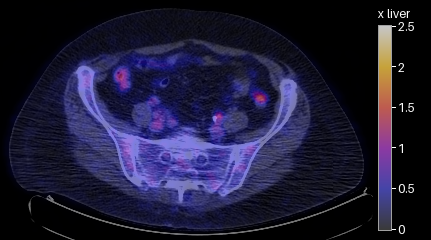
FDG PET/CT, transverse slice; PET fused with CT.
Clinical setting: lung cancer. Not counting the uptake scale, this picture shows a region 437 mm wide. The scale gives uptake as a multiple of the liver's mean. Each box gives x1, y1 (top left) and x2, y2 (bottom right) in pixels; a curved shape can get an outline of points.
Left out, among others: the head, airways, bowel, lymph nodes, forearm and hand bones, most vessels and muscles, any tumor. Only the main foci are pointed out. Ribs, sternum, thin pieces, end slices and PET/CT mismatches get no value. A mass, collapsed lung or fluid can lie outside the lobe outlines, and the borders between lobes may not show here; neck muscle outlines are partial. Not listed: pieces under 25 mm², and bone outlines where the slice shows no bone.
Pelvis.
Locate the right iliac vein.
At x1=150 y1=120 x2=162 y2=131.
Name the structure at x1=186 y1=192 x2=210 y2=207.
Left deep back muscles, mean uptake 0.3 times the liver's.
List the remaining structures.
Left iliacus: outline 278,101 278,113 272,127 253,140 245,140 243,137 246,134 263,126 272,117
Sacrum: x1=134 y1=134 x2=235 y2=200; mean uptake 0.5 times the liver's
Right gluteus maximus: outline 75,143 111,166 139,195 117,189 83,166 74,156 72,148; mean uptake 0.2 times the liver's
Right iliac artery: x1=153 y1=112 x2=159 y2=117
Right ilium: outline 81,66 88,67 93,72 93,96 103,118 116,130 134,136 134,159 140,178 139,186 126,177 115,142 86,107 78,92 75,72; mean uptake 0.6 times the liver's
Left psoas: x1=221 y1=111 x2=246 y2=131; mean uptake 0.2 times the liver's
Right iliacus: outline 98,100 103,103 113,117 134,126 135,131 128,133 111,125 101,113
Right psoas: x1=132 y1=104 x2=152 y2=126; mean uptake 0.4 times the liver's
Right gluteus medius: outline 68,97 79,104 112,144 117,156 115,163 104,158 69,129 64,109; mean uptake 0.3 times the liver's
Left ilium: outline 284,79 293,81 296,86 296,101 290,115 279,130 257,150 241,185 225,195 220,195 219,192 227,183 235,164 236,147 260,139 277,120 282,100 280,84; mean uptake 0.5 times the liver's
Left iliac artery: x1=213 y1=115 x2=221 y2=123
Left gluteus medius: outline 300,104 306,106 308,113 307,127 300,142 263,170 250,174 259,153 287,128; mean uptake 0.2 times the liver's
Left iliac vein: x1=210 y1=125 x2=222 y2=136
Left gluteus maximus: outline 285,160 289,160 291,166 279,180 249,196 227,201 251,180; mean uptake 0.2 times the liver's
Right deep back muscles: x1=150 y1=187 x2=176 y2=203; mean uptake 0.3 times the liver's